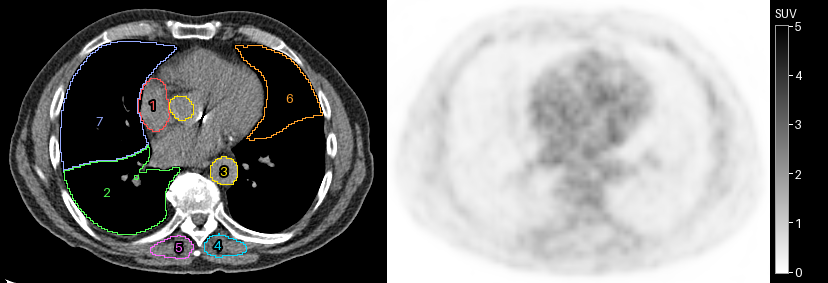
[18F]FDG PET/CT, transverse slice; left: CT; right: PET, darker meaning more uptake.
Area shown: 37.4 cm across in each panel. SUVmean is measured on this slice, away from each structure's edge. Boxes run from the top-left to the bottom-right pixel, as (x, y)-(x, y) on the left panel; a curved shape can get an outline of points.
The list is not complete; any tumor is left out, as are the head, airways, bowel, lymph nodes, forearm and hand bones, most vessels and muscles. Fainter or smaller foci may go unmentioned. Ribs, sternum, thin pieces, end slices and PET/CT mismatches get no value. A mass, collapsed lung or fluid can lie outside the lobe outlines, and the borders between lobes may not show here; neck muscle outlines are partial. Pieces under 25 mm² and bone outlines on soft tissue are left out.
The slice passes through the chest.
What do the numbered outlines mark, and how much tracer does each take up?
1: right atrium, SUVmean 1.8
2: right lower lobe, SUVmean 0.5
3: aorta, SUVmean 1.8
4: left deep back muscles, SUVmean 1.1
5: right deep back muscles, SUVmean 1.0
6: left upper lobe, SUVmean 0.3
7: right middle lobe, SUVmean 0.3
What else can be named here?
Left lower lobe: (227, 116)-(323, 232); SUVmean 0.4
Myocardium: (207, 67)-(266, 134); SUVmean 1.6
Left atrium: (155, 119)-(225, 163); SUVmean 1.8
Left ventricle: (206, 84)-(249, 124)
Right ventricle: (164, 50)-(236, 92); SUVmean 1.5
Sternum: (171, 23)-(215, 38)
Vertebrae (parts of two levels): (178, 175)-(219, 201) and (205, 217)-(216, 226) and (182, 219)-(193, 228) and (181, 226)-(216, 245)
Right ribs: (81, 33)-(109, 52) and (50, 89)-(62, 118) and (50, 138)-(59, 169) and outline (63, 192) (69, 196) (72, 203) (82, 213) (89, 229) (97, 238) (87, 232) (73, 217) (64, 201) and outline (177, 209) (182, 212) (183, 218) (169, 234) (155, 241) (137, 244) (138, 240) (163, 228) (173, 218)
Left ribs: (275, 41)-(302, 64) and (318, 92)-(330, 118) and (327, 135)-(336, 157) and (314, 173)-(330, 209) and outline (219, 205) (243, 229) (264, 235) (290, 235) (285, 240) (269, 243) (236, 237) (217, 219)